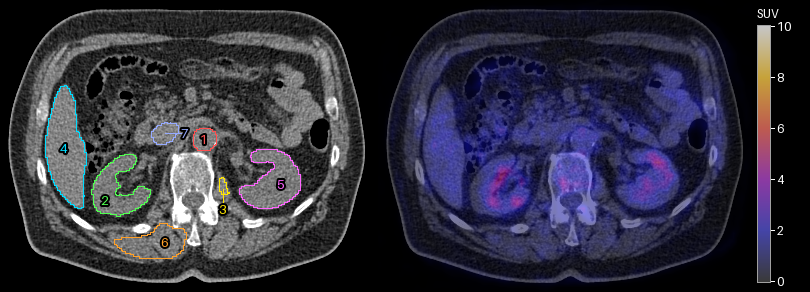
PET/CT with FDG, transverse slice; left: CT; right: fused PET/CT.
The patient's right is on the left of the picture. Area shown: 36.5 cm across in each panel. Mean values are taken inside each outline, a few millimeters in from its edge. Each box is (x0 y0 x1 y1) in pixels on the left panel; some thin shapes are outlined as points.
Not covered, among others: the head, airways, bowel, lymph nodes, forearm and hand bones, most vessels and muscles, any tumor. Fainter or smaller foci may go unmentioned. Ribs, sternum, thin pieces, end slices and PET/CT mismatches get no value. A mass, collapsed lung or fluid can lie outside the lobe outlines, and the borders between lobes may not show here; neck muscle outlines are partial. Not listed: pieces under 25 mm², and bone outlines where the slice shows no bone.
Abdomen.
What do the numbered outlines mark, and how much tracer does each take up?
1: aorta, SUVmean about 1.9
2: right kidney, SUVmean about 2.1
3: left psoas
4: liver, SUVmean about 1.6
5: left kidney, SUVmean about 2.4
6: right deep back muscles, SUVmean about 0.8
7: inferior vena cava, SUVmean about 1.3
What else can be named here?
Pancreas: (147 98 176 121); SUVmean about 1.3
Left deep back muscles: (202 217 267 256); SUVmean about 0.7
Right psoas: (159 185 167 201)
Vertebrae (parts of two levels): (169 153 219 227) and (180 214 190 222) and (202 214 208 221) and (188 225 199 245); SUVmean about 2.1
Right ribs: (37 158 46 182) and (71 212 92 228) and (133 225 149 231)
Left ribs: (327 98 337 116) and (331 145 338 164) and (294 197 312 214) and (243 219 264 227)
On PET there is increased uptake at (276 159 284 165), in or next to the left kidney (peak SUV 4.8 in this picture). Increased uptake in or close to the right kidney lies at (117 170 128 185); peak SUV 4.8 in this picture.